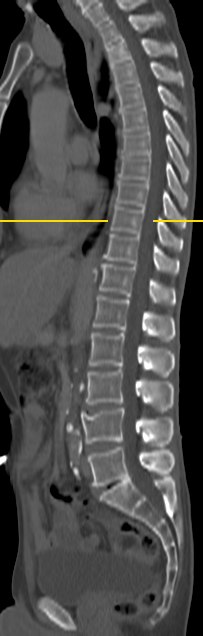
The yellow line on this side view shows where the following axial slice lies.
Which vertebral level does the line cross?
The slice is at T10.
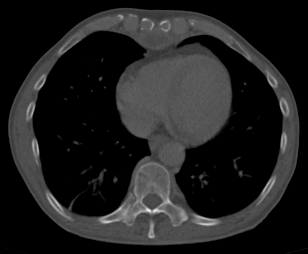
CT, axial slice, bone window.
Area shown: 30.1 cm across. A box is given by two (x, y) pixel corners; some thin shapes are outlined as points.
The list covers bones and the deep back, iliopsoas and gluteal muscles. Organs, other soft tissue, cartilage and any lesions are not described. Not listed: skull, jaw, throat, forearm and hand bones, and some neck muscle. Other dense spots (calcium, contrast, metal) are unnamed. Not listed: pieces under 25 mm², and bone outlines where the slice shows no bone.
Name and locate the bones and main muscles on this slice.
Structures:
- Part of T9: (149, 219)-(154, 237)
- T10 vertebra: (122, 162)-(183, 226)
- Left 5th rib: (230, 41)-(251, 60)
- Left 6th rib: (267, 71)-(277, 87)
- Left 7th rib: (279, 99)-(288, 116)
- Left 8th rib: (281, 133)-(286, 153)
- Left 9th rib: (256, 176)-(274, 204)
- Left 10th rib: (178, 205)-(218, 224)
- Right 5th rib: (58, 37)-(78, 55)
- Right 6th rib: (33, 74)-(44, 90)
- Right 7th rib: (27, 102)-(34, 121)
- Right 8th rib: (32, 139)-(38, 166)
- Right 9th rib: (47, 193)-(72, 220)
- Right 10th rib: outline (131, 193) (133, 200) (120, 220) (116, 212) (114, 221) (102, 223) (99, 220) (104, 216) (115, 213)
- Left deep back muscles: (156, 219)-(201, 240)
- Right deep back muscles: (107, 219)-(148, 237)